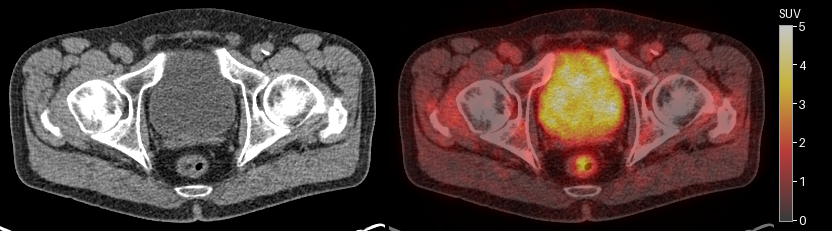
[18F]FDG PET/CT, axial slice; CT on the left, PET fused with CT on the right.
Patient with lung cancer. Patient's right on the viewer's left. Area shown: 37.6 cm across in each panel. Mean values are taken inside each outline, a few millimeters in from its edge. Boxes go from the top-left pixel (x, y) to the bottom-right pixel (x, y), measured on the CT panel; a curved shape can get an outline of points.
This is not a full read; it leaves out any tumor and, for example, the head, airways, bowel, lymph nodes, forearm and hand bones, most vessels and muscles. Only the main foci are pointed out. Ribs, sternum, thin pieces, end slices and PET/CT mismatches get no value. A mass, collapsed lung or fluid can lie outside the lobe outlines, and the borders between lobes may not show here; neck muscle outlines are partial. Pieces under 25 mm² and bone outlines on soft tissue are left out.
The slice passes through the pelvis.
[{"structure": "bladder", "location": "(150, 53) to (234, 138)", "uptake": "SUV up to 5.0 here"}, {"structure": "left femoral artery", "location": "(262, 41) to (274, 54)"}, {"structure": "right femoral artery", "location": "(110, 43) to (120, 56)"}, {"structure": "left femoral vein", "location": "(251, 45) to (263, 60)"}, {"structure": "right femoral vein", "location": "(119, 48) to (132, 62)"}, {"structure": "left gluteus maximus", "location": "(216, 140) to (357, 202)", "uptake": "mean SUV 0.6"}, {"structure": "right gluteus maximus", "location": "(30, 141) to (172, 205)", "uptake": "mean SUV 0.6"}, {"structure": "right gluteus medius", "location": "(27, 91) to (50, 137)", "uptake": "mean SUV 1.1"}, {"structure": "left iliopsoas muscle", "location": "(268, 48) to (306, 71)", "uptake": "mean SUV 0.7"}, {"structure": "right iliopsoas muscle", "location": "(79, 51) to (112, 73)", "uptake": "mean SUV 0.8"}, {"structure": "left pelvic bone around the acetabulum", "location": "outline (219, 48) (224, 48) (242, 65) (266, 75) (266, 85) (255, 95) (255, 104) (264, 114) (266, 111) (289, 129) (241, 165) (239, 157) (247, 137) (244, 95) (241, 86) (219, 70) (213, 51)", "uptake": "mean SUV 1.1"}, {"structure": "right pelvic bone around the acetabulum", "location": "outline (161, 52) (166, 54) (163, 74) (143, 92) (140, 100) (138, 130) (147, 155) (146, 165) (142, 165) (124, 151) (91, 135) (123, 120) (128, 114) (130, 103) (127, 95) (118, 90) (114, 80) (144, 68)", "uptake": "mean SUV 1.1"}, {"structure": "coccyx or lowest sacrum", "location": "(178, 186) to (210, 196)"}, {"structure": "left femur", "location": "(263, 74) to (347, 139)", "uptake": "mean SUV 0.5"}, {"structure": "right femur", "location": "(65, 79) to (121, 134) and (40, 108) to (61, 138)", "uptake": "mean SUV 0.5"}]
Increased uptake in or close to the bladder lies at (162, 65) to (228, 116) and (207, 68) to (213, 75); brightest of these: peak above the display maximum of SUV 5.